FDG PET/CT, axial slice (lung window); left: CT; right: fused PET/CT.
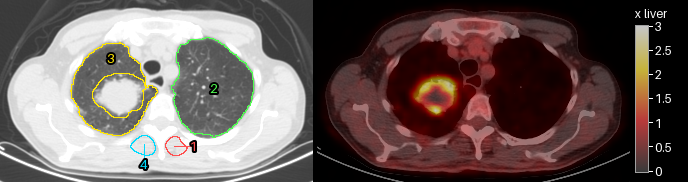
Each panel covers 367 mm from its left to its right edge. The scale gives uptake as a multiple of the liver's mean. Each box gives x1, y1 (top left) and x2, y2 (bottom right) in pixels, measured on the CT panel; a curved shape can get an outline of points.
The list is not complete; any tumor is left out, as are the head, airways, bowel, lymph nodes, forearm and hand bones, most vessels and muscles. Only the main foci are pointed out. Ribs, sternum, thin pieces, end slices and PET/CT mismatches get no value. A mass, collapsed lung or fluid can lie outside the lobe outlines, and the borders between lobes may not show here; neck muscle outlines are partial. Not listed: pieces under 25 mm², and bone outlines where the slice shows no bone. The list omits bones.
Thoracic level.
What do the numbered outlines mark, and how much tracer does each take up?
1: left deep back muscles, mean uptake 0.4 times the liver's
2: left upper lobe, mean uptake 0.2 times the liver's
3: right upper lobe, mean uptake 0.3 times the liver's
4: right deep back muscles, mean uptake 0.4 times the liver's
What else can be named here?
Left lower lobe: x1=196 y1=134 x2=211 y2=137
There is a focus of increased uptake in the chest, right of the midline (peak uptake 2.9 times the liver's mean), at x1=110 y1=105 x2=124 y2=114. Focal uptake in the right lung field, in or next to the right upper lobe, at x1=96 y1=76 x2=139 y2=103: peak uptake 2.7 times the liver's mean.